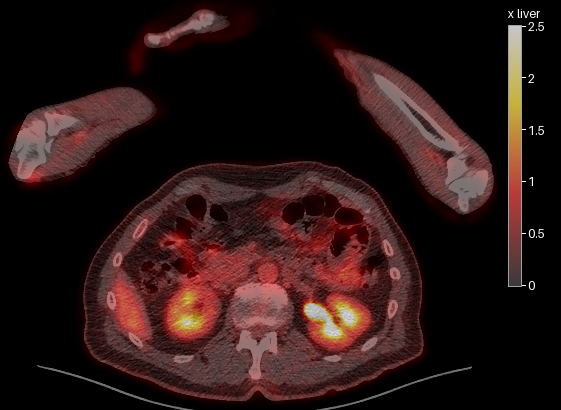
PET/CT with FDG, transverse slice; PET fused with CT.
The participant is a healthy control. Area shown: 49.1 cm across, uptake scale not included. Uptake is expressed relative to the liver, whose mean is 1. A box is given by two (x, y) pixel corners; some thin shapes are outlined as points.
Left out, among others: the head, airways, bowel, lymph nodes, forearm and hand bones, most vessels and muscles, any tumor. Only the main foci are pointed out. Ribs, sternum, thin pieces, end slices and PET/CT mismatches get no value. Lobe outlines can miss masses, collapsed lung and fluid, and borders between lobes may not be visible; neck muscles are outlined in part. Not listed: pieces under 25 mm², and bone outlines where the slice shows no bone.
Abdomen.
Left kidney (307, 294)-(371, 348): about 1.5 x liver. The right kidney is at (166, 286)-(220, 339), about 1.3 x liver. Liver, (115, 269)-(153, 340), mean uptake on this slice 0.9 times the whole liver's mean. Pancreas (211, 249)-(248, 271): about 0.6 x liver. Aorta (258, 263)-(279, 282): about 0.8 x liver. IVC, (223, 266)-(248, 284), about 0.6 x liver. Left paraspinal muscles (263, 346)-(326, 383): about 0.2 x liver. Right paraspinal muscles, (188, 344)-(249, 382), about 0.2 x liver. Left psoas muscle: (288, 309)-(292, 322). Right psoas muscle at (225, 313)-(230, 328). Left humerus (449, 163)-(476, 211): about 0.1 x liver. Right humerus, (18, 120)-(46, 177), about 0.2 x liver. The vertebrae (parts of two levels) are at (236, 284)-(287, 308) and (248, 316)-(275, 325) and (236, 330)-(249, 349) and (267, 332)-(276, 352) and (245, 336)-(270, 379). Right ribs: (133, 219)-(147, 235) and (114, 253)-(121, 265) and (106, 292)-(115, 308) and (128, 332)-(141, 345) and (174, 356)-(192, 362). Left ribs at (384, 239)-(392, 254) and (390, 267)-(399, 278) and (388, 299)-(396, 317) and (362, 338)-(376, 349) and (325, 355)-(339, 360).
On PET there is increased uptake at (305, 304)-(340, 337) and (339, 308)-(355, 324), in or next to the left kidney (brightest of these: peak above the display maximum of 2.5 x liver). Increased uptake in or close to the right kidney lies at (182, 318)-(193, 325); peak above the display maximum of 2.5 x liver.